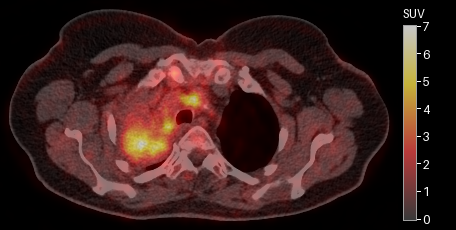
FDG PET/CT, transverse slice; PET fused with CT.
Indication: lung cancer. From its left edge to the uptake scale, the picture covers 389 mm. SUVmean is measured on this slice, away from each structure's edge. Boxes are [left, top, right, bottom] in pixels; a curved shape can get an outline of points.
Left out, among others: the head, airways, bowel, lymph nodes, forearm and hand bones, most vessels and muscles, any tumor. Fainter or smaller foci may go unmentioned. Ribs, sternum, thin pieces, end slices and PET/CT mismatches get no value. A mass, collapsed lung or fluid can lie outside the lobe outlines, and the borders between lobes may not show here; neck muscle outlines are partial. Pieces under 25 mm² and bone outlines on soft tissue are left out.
The slice passes through the thoracic inlet.
Left upper lobe [218, 91, 277, 170]: SUVmean about 0.4. Left deep back muscles [200, 172, 226, 193]: SUVmean about 0.7. Right deep back muscles [164, 171, 193, 193]: SUVmean about 1.0. The left clavicle is at [212, 67, 231, 83]. Right clavicle at [168, 65, 185, 82]. Left scapula, outline 326,132 332,134 332,139 317,149 312,164 303,174 309,178 305,179 303,175 301,178 303,192 300,195 292,197 290,184 279,181 274,185 275,189 269,186 262,195 255,196 269,181 273,184 278,179 291,178 309,160 313,139, SUVmean about 1.0. Right scapula outline 67,128 81,133 82,153 99,174 110,181 129,184 134,193 130,196 120,190 102,194 94,191 95,175 81,158 77,140 65,133: SUVmean about 0.9. Sternum: [173, 54, 223, 76]. The vertebrae (parts of two levels) are at [180, 126, 213, 148] and [167, 152, 193, 176] and [203, 155, 225, 178], SUVmean about 1.8. The right ribs are at [138, 69, 163, 87] and [109, 117, 114, 142] and outline 175,145 178,148 177,156 165,172 146,181 132,180 134,177 162,165 171,155 and [117, 162, 128, 171]. Left ribs at [238, 68, 265, 96] and [278, 129, 287, 150] and outline 215,148 231,166 256,179 255,184 228,173 218,162 and [264, 165, 276, 175].
There is a focus of increased uptake in the chest, right of the midline (peak SUV 6.9 in this picture), at [123, 115, 176, 160]. Focal uptake in the lower neck or upper chest, near the midline, at [179, 91, 201, 108]: peak SUV 6.3 in this picture.